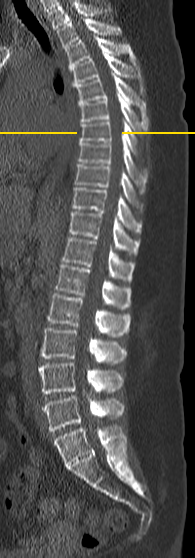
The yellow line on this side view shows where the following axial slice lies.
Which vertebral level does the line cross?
The line runs through the body of T7.
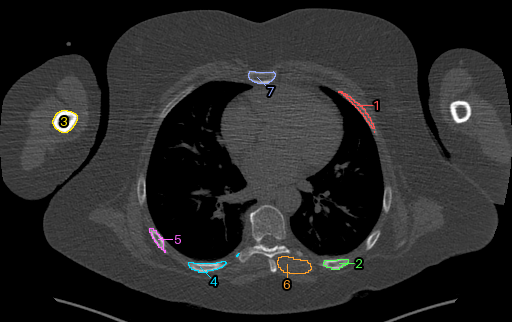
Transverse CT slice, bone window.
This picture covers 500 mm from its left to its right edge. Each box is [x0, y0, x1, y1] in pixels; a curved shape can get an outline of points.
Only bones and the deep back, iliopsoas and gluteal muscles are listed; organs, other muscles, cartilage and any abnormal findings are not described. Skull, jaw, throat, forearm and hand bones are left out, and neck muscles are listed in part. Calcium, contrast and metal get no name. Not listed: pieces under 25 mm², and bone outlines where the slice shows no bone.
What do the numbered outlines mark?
1: left rib 4
2: left rib 7
3: right humerus
4: right rib 7
5: right rib 6
6: left paraspinal muscles
7: sternum
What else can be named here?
Part of T6: [269, 259, 276, 271]
T7: [250, 205, 285, 241] and [240, 245, 289, 260]
Left rib 5: [383, 185, 391, 212]
Left rib 6: [366, 230, 379, 249]
Right rib 4: [160, 86, 193, 116]
Right rib 5: [137, 174, 145, 202]
Left humerus: [449, 100, 471, 123]
Right paraspinal muscles: [229, 256, 267, 273]